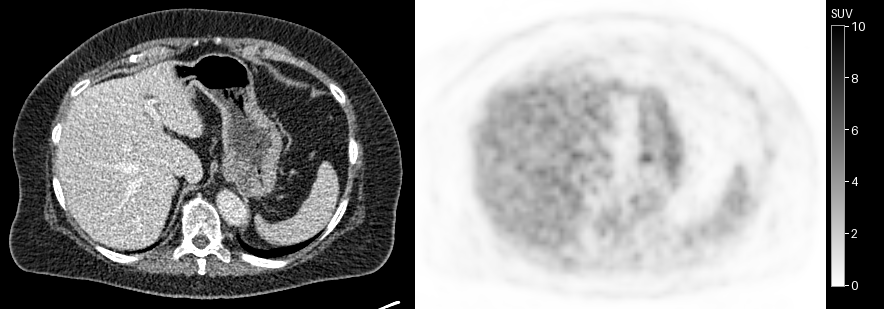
[18F]FDG PET/CT, axial view; CT on the left, PET in inverted gray scale on the right.
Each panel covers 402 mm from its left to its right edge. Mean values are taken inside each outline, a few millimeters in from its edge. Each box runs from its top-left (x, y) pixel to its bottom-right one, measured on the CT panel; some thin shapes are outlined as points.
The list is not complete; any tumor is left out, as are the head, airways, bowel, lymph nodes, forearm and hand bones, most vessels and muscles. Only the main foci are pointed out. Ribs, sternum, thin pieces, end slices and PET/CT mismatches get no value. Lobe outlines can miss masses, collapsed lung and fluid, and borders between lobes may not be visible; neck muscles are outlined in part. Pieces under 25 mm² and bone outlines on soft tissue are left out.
Lower chest and upper abdomen.
Anatomy and uptake:
- Liver: (57, 61) to (204, 248); mean SUV 3.2
- Lower lobe of the left lung: outline (316, 235) (298, 250) (280, 256) (266, 257) (257, 256) (242, 247) (237, 237) (250, 248) (269, 251) (298, 245)
- Spleen: (254, 161) to (338, 244); mean SUV 2.5
- Stomach with its contents: (174, 54) to (281, 196); mean SUV 2.3; in or next to it: SUV up to 5.9 here
- Aorta: (217, 191) to (247, 225); mean SUV 2.4
- IVC: (170, 160) to (189, 174); mean SUV 2.5
- Portal or splenic vein: (145, 100) to (161, 127)
- Left paraspinal muscles: (207, 257) to (250, 276); mean SUV 1.2
- Right paraspinal muscles: (147, 255) to (195, 274); mean SUV 1.7
- Vertebrae (parts of two levels): (173, 198) to (229, 262) and (197, 258) to (204, 273); mean SUV 2.5
- Right ribs: (71, 80) to (87, 96) and (53, 124) to (59, 143) and (54, 178) to (66, 210) and (99, 248) to (138, 262)
- Left ribs: (331, 86) to (344, 102) and (350, 140) to (357, 163) and (321, 201) to (346, 239) and (242, 254) to (284, 267)